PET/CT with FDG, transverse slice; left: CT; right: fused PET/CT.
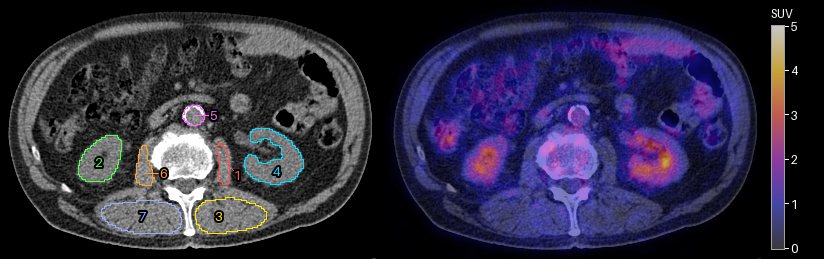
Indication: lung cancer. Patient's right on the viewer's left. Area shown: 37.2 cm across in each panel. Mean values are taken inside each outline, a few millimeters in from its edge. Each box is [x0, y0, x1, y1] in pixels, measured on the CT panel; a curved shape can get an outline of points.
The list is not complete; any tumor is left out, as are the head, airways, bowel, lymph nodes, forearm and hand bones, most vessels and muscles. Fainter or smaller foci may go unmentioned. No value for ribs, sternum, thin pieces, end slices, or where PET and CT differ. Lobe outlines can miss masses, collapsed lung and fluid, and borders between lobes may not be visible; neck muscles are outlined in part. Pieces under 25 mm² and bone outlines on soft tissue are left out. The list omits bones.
The slice passes through the abdomen.
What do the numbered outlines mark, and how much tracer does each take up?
1: left psoas muscle, mean SUV 0.6
2: right kidney, mean SUV 2.2
3: left paraspinal muscles, mean SUV 0.6
4: left kidney, mean SUV 2.1
5: aorta, mean SUV 1.5
6: right psoas muscle, mean SUV 1.0
7: right paraspinal muscles, mean SUV 0.7
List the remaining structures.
IVC: [153, 119, 161, 125]